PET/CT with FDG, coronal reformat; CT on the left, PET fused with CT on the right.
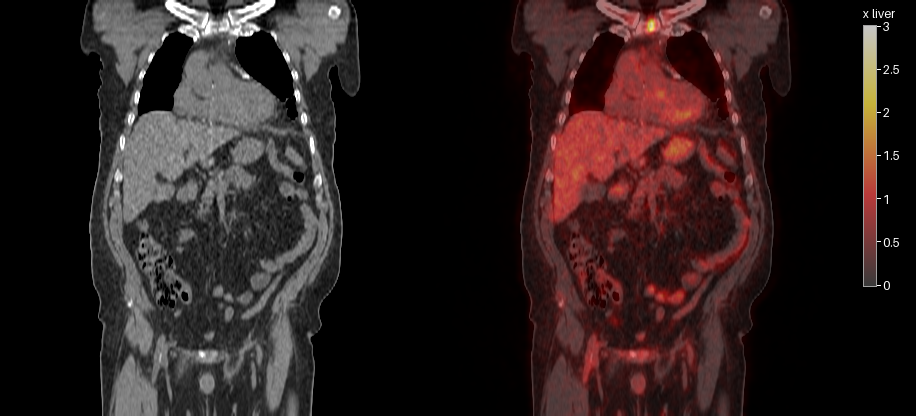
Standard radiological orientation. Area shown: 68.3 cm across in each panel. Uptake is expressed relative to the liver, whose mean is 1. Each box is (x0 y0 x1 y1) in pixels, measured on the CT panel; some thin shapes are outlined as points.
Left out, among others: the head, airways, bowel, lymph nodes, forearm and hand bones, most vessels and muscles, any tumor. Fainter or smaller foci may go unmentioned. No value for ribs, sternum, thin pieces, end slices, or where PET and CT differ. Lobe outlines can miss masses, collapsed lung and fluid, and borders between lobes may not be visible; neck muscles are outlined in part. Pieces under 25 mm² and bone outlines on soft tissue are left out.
The plane lies in the front part of the trunk.
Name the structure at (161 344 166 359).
Right femoral vein.
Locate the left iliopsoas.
At (272 319 282 337).
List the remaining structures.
Pancreas: outline 232,166 233,169 245,169 249,175 252,175 254,178 252,184 248,190 242,190 241,187 238,190 233,184 229,184 228,180 217,196 212,197 207,221 202,221 201,218 198,218 197,210 205,188 213,184 212,178 217,178 219,172 225,172 226,169 231,169; mean uptake 0.7 times the liver's
Left upper lobe: (237 31 291 96) and (289 100 295 118); mean uptake 0.2 times the liver's
Left humerus: (329 6 339 18)
Right upper lobe: (144 34 190 83); mean uptake 0.2 times the liver's
Right external iliac or femoral artery: (154 335 164 362)
Right middle lobe: (139 81 176 112); mean uptake 0.3 times the liver's
Gallbladder: (155 185 172 202); mean uptake 0.4 times the liver's
Left femoral artery: (257 344 261 359)
Right clavicle: (167 3 207 27); mean uptake 0.7 times the liver's
Sternum: (203 19 232 33)
Left ventricle: (231 88 269 121); mean uptake 1.0 times the liver's
Stomach: (232 138 265 165); mean uptake 1.2 times the liver's
Spleen: (285 147 304 165)
Right ilium: (128 303 130 306)
Myocardium: (215 81 275 127); mean uptake 0.9 times the liver's
Right atrium: (173 78 203 118); mean uptake 0.7 times the liver's
Right iliopsoas: (134 313 152 352)
Liver: (123 109 237 224); here 1.0 times the whole liver's mean
Aorta: (184 50 211 96); mean uptake 0.8 times the liver's
Right ventricle: (203 100 223 124); mean uptake 0.7 times the liver's
Right ribs: (179 25 186 30) and (162 34 166 40) and (149 53 153 62) and (139 72 144 77) and (135 91 138 102) and (128 116 133 124) and (120 134 124 149) and (114 169 120 177)
Right pubic bone near the pubic tubercle: (199 353 203 356)
Left ribs: (248 25 257 33) and (272 31 276 40) and (283 53 289 62) and (292 72 296 80) and (295 91 299 102) and (301 113 306 124) and (310 138 313 152)
Portal and splenic vein: (206 178 212 184) and (225 181 228 187)
Junction of the right ventricular outflow tract and the main pulmonary artery: (210 66 236 90); mean uptake 0.8 times the liver's
Left clavicle: (229 0 272 27); mean uptake 0.6 times the liver's
A focus of increased uptake lies at the edge of the sternum, at (217 19 223 30); peak uptake 2.6 times the liver's mean.